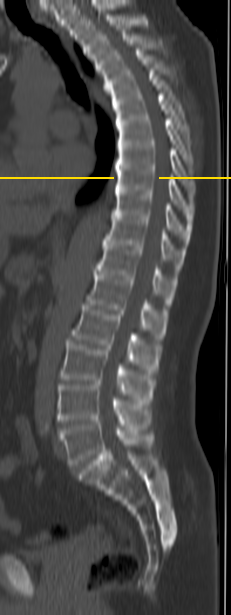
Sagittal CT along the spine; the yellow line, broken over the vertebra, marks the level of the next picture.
The line runs through the body of T9.
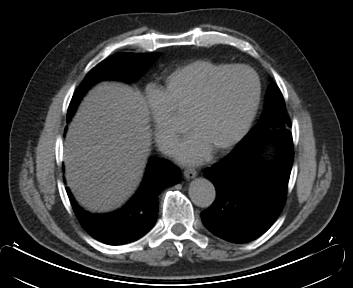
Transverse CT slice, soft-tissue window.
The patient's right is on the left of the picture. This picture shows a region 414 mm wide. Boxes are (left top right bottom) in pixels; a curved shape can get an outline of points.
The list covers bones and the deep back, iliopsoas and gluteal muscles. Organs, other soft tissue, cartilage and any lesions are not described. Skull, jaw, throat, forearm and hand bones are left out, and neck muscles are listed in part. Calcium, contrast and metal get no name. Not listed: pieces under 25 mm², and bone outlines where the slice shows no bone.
The part of T8 is at (175 242 182 252). T9 vertebra: (149 192 207 247). The left 5th rib is at (249 48 256 56). Left 6th rib at (274 72 287 99). Left 7th rib: (292 119 298 144). The left 8th rib is at (288 166 296 191). Left 9th rib: outline 281,218 283,219 276,230 263,242 253,248 243,248 259,239 273,225 281,221. Right 5th rib at (85 55 102 71). The right 6th rib is at (62 85 74 112). Right 7th rib: (56 138 61 164). Right 8th rib: (58 183 70 213). Right 9th rib: outline 160,219 161,229 141,249 110,253 95,248 86,240 92,239 106,246 126,246 147,235. Sternum at (153 31 195 47). The left deep back muscles are at (184 243 221 259). Right deep back muscles: (137 242 175 260).